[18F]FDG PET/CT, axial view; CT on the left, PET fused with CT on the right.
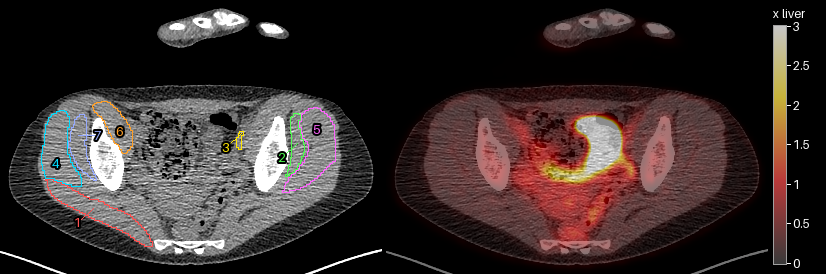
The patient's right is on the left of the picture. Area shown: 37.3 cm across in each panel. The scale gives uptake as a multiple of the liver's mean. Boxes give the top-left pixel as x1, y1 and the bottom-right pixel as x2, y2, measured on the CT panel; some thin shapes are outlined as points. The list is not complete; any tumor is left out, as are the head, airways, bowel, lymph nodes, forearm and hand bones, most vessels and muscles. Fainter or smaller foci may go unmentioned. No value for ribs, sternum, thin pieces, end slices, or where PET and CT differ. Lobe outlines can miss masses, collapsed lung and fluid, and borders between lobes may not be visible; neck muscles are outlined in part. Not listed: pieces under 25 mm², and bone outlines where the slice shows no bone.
Pelvic level.
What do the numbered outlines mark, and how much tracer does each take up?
1: right gluteus maximus, mean uptake 0.3 times the liver's
2: left gluteus minimus, mean uptake 0.2 times the liver's
3: left iliac vein
4: right gluteus medius, mean uptake 0.2 times the liver's
5: left gluteus medius, mean uptake 0.2 times the liver's
6: right iliopsoas, mean uptake 0.4 times the liver's
7: right gluteus minimus, mean uptake 0.3 times the liver's
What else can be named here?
Left external iliac artery: x1=241 y1=121 x2=247 y2=130
Right external iliac artery: x1=128 y1=119 x2=135 y2=129
Right iliac vein: x1=133 y1=130 x2=140 y2=143
Left gluteus maximus: outline 333,162 337,164 334,184 323,196 270,224 246,241 233,243 234,231 251,214 266,207 276,197 303,190; mean uptake 0.2 times the liver's
Left iliopsoas: x1=242 y1=98 x2=287 y2=155; mean uptake 0.3 times the liver's
Left ilium: x1=254 y1=116 x2=287 y2=190; mean uptake 0.5 times the liver's
Right ilium: x1=90 y1=117 x2=123 y2=190; mean uptake 0.6 times the liver's
Sacrum: x1=154 y1=239 x2=223 y2=253
Further areas of uptake in the abdomen or pelvis: x1=162 y1=116 x2=235 y2=181; peak above 3 times the liver's mean, the top of the scale.